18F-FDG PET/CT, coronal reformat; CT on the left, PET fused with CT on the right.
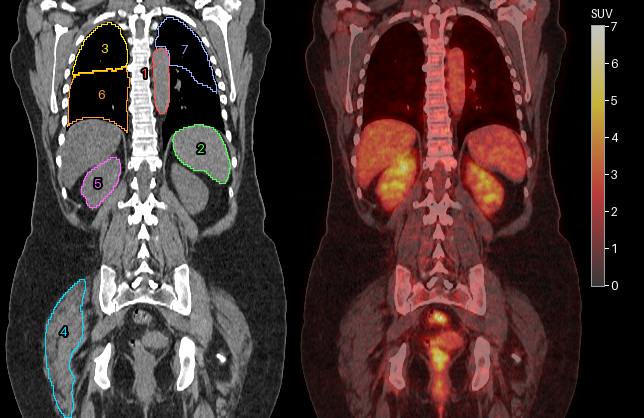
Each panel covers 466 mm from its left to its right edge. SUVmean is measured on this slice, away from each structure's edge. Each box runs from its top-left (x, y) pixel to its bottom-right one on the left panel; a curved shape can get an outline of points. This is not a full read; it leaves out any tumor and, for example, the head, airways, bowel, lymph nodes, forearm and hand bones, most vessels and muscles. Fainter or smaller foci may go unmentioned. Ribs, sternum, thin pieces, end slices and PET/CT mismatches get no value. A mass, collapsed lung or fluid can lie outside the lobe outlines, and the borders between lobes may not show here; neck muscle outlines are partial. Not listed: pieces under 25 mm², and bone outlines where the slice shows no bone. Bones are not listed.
The plane lies in the back part of the trunk.
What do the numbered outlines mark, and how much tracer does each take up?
1: aorta, SUVmean 2.7
2: spleen, SUVmean 2.5
3: right upper lobe, SUVmean 0.7
4: right gluteus maximus, SUVmean 0.7
5: right kidney, SUVmean 4.1
6: right lower lobe, SUVmean 0.9
7: left upper lobe, SUVmean 0.8
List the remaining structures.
Left kidney: (171, 163) to (207, 215); SUVmean 3.5
Liver: (61, 118) to (120, 188); SUVmean 3.0
Left lower lobe: (163, 66) to (223, 147); SUVmean 0.9
Left deep back muscles: (149, 212) to (184, 269) and (144, 0) to (158, 8); SUVmean 0.9
Right deep back muscles: (102, 214) to (137, 273) and (118, 0) to (133, 12); SUVmean 1.0
Left gluteus maximus: (212, 287) to (248, 395) and (218, 399) to (226, 411); SUVmean 0.7
Left gluteus medius: (190, 268) to (215, 333); SUVmean 0.8
Right gluteus medius: (91, 272) to (99, 297)
On PET there is increased uptake at (185, 172) to (188, 179), (189, 195) to (200, 200) and (190, 180) to (193, 186), in or next to the left kidney (highest among them: peak SUV 5.2 in this picture). On PET there is increased uptake at (87, 184) to (92, 188), (95, 157) to (113, 175) and (95, 180) to (108, 188), in or next to the right kidney (brightest of these: peak SUV 6.5 in this picture).
There is increased uptake at (138, 349) to (150, 368) and (139, 313) to (149, 321) (brightest of these: peak SUV 6.9 in this picture).